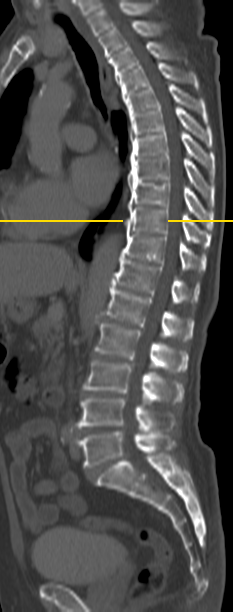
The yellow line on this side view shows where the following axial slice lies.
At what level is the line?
The line crosses the T10 vertebral body.
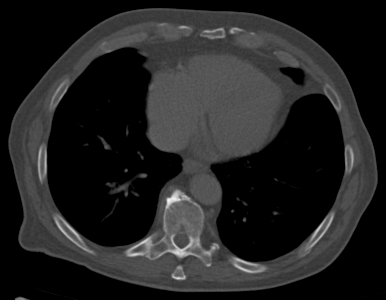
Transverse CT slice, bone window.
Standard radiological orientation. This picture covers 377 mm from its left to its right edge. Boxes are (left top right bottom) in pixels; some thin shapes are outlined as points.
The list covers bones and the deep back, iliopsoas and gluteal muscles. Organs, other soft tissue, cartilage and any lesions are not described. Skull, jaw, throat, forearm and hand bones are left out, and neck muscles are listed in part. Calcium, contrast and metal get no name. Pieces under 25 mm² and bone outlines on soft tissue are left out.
Labeled structures:
- Part of T9: (173 264 184 279)
- T10: (146 190 210 265)
- Left rib 7: (323 84 341 111)
- Left rib 8: (345 146 353 172)
- Left rib 9: outline 331,212 333,212 332,220 326,231 310,247 309,253 299,256 300,250 307,245 317,227
- Left rib 10: (229 257 265 273) and (211 244 217 250)
- Right rib 7: (49 80 67 109)
- Right rib 8: (39 144 45 183)
- Right rib 9: outline 54,215 58,215 72,227 82,242 95,254 80,248 66,237 57,226
- Right rib 10: (124 233 158 256)
- Sternum: (201 28 224 38)
- Left paraspinal muscles: (185 260 233 280)
- Right paraspinal muscles: (126 257 173 274)